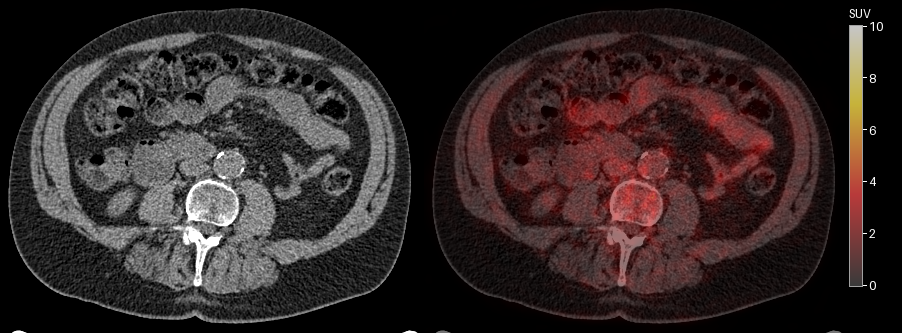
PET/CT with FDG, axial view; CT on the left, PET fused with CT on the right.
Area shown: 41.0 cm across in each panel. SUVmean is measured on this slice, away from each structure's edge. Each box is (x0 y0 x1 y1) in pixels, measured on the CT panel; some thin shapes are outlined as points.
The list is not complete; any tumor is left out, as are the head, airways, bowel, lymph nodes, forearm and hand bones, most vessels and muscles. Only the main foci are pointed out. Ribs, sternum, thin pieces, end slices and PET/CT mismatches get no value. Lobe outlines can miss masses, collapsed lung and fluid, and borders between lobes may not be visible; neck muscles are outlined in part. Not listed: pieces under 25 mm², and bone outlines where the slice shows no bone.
Abdomen.
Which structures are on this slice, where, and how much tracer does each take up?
Right kidney at (108 192 134 214). Aorta (215 150 243 176): mean SUV 2.1. IVC, (181 158 208 176), mean SUV 2.4. Left paraspinal muscles, (207 247 272 293), mean SUV 0.9. Right paraspinal muscles, (127 237 192 286), mean SUV 0.7. Left psoas muscle, (239 181 274 236), mean SUV 1.0. The right psoas muscle is at (138 181 175 220), mean SUV 1.1. Vertebra (185 180 238 225) and outline 190,232 200,234 204,240 218,238 217,245 210,246 204,254 198,285 193,282 198,250 196,243 190,240: mean SUV 2.5.